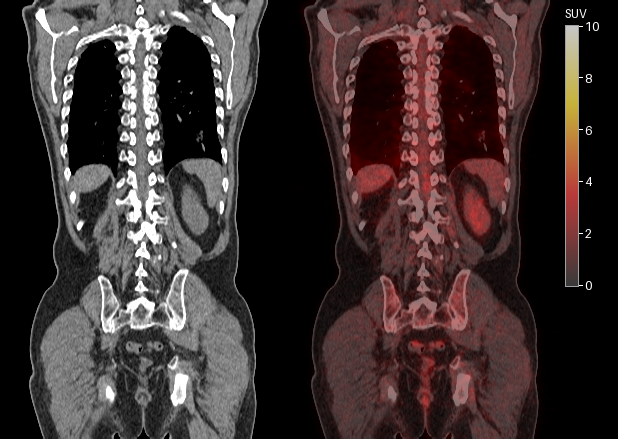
FDG PET/CT, coronal view; CT on the left, PET fused with CT on the right.
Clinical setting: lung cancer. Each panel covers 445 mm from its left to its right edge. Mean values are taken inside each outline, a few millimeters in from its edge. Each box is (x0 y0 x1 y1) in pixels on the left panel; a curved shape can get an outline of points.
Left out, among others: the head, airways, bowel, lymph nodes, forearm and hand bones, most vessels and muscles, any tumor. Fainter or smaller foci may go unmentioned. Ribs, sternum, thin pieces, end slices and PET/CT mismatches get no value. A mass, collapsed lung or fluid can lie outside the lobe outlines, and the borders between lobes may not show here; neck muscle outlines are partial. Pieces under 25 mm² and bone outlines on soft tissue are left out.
The plane lies in the back part of the trunk.
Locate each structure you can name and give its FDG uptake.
[{"structure": "left kidney", "location": "(181 184 207 234)", "uptake": "mean SUV 2.7, similar to the liver"}, {"structure": "liver", "location": "(73 165 109 190)", "uptake": "mean SUV 2.4"}, {"structure": "lower lobe of the left lung", "location": "(158 58 221 172)", "uptake": "mean SUV 0.9, well below the liver"}, {"structure": "lower lobe of the right lung", "location": "(67 75 121 173)", "uptake": "mean SUV 0.9, well below the liver"}, {"structure": "upper lobe of the left lung", "location": "(160 26 213 89)", "uptake": "mean SUV 0.7, well below the liver"}, {"structure": "upper lobe of the right lung", "location": "(73 39 119 87)", "uptake": "mean SUV 0.7, well below the liver"}, {"structure": "spleen", "location": "(182 159 221 207)", "uptake": "mean SUV 1.9, below the liver"}, {"structure": "left paraspinal muscles", "location": "(148 246 176 273) and (144 0 162 22) and (153 278 159 282)", "uptake": "mean SUV 1.1"}, {"structure": "right paraspinal muscles", "location": "(101 218 134 297) and (116 0 135 25)", "uptake": "mean SUV 0.9"}, {"structure": "left gluteus maximus", "location": "(204 317 246 434)", "uptake": "mean SUV 0.8"}, {"structure": "right gluteus maximus", "location": "(43 306 94 438)", "uptake": "mean SUV 0.7"}, {"structure": "left gluteus medius", "location": "(185 274 212 325)", "uptake": "mean SUV 0.9"}, {"structure": "right gluteus medius", "location": "(82 280 100 312)", "uptake": "mean SUV 0.9"}, {"structure": "left iliac bone", "location": "(166 268 187 329)", "uptake": "mean SUV 1.9"}, {"structure": "left ischium", "location": "(171 371 188 404)", "uptake": "mean SUV 1.4"}, {"structure": "left pelvic bone", "location": "(168 356 178 369)"}, {"structure": "right iliac bone", "location": "(98 276 117 331)", "uptake": "mean SUV 1.8"}, {"structure": "right ischium", "location": "(105 385 113 400)"}, {"structure": "sacrum", "location": "(112 296 171 331)", "uptake": "mean SUV 1.5"}, {"structure": "left clavicle", "location": "(204 0 211 3)"}, {"structure": "left scapula", "location": "outline 212,0 225,15 232,13 234,17 232,24 232,67 229,79 231,102 229,108 227,108 226,104 226,94 232,63 232,38 227,24 215,16 212,10", "uptake": "mean SUV 1.0"}, {"structure": "right scapula", "location": "outline 38,9 43,9 48,27 55,34 70,30 73,26 76,28 70,33 61,33 54,39 52,70 55,102 51,89 53,41 52,36 43,29 35,16", "uptake": "mean SUV 0.8"}, {"structure": "vertebrae (parts of 18 levels)", "location": "(136 0 140 1) and (136 6 143 14) and (159 11 164 18) and (135 17 147 27) and (118 24 139 40) and (143 24 159 38) and (124 39 135 50) and (146 39 151 50) and (129 51 133 63) and (144 56 147 68) and (130 71 134 83) and (143 71 148 85) and (130 86 136 98) and (142 86 150 100) and (143 101 151 115) and (130 103 135 113) and (130 118 135 128) and (144 118 150 128) and (130 133 134 145) and (146 133 151 145) and (127 152 134 164) and (148 152 154 164) and (126 169 135 187) and (148 173 155 185) and outline 130,189 140,203 140,213 135,220 134,206 131,203 116,203 116,199 125,199 and (146 189 162 215) and outline 154,210 160,218 166,216 166,222 156,222 154,225 154,243 145,232 135,243 134,235 140,230 141,223 143,221 153,222 152,214 and (127 212 133 220) and (127 231 133 237) and (156 233 161 243) and (135 242 150 258) and (172 242 175 247) and (135 263 147 277) and (135 281 147 292)", "uptake": "mean SUV 1.6"}, {"structure": "right ribs", "location": "outline 114,24 117,30 115,35 104,35 103,37 92,38 81,46 78,46 75,50 81,39 100,34 and (115 41 123 50) and (118 54 127 63) and (68 56 76 70) and (121 66 128 78) and (64 75 72 85) and (123 83 129 95) and (63 90 72 102) and (123 99 129 110) and (61 107 68 119) and (121 113 128 125) and (61 124 67 138) and (121 131 128 140) and (60 144 66 158) and (120 150 125 160) and (64 167 70 179) and (117 178 124 187) and (69 191 74 202) and (77 221 82 230)"}, {"structure": "left ribs", "location": "(171 11 188 22) and (160 26 168 33) and (202 36 212 46) and (152 41 159 50) and (149 53 156 65) and (212 54 218 63) and (149 68 155 80) and (213 69 220 82) and (150 81 154 95) and (215 88 222 100) and (151 98 155 112) and (216 107 223 119) and (151 111 157 125) and (217 126 223 138) and (152 129 158 140) and (222 148 225 162) and (155 150 161 160) and (157 176 162 181) and (223 178 227 190) and (219 201 223 213)"}]